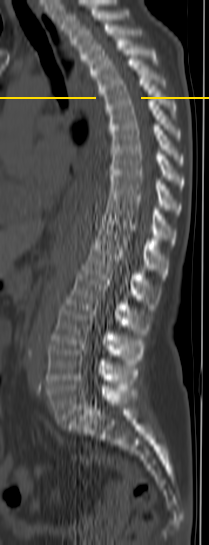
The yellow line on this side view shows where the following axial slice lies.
The slice is at T6.
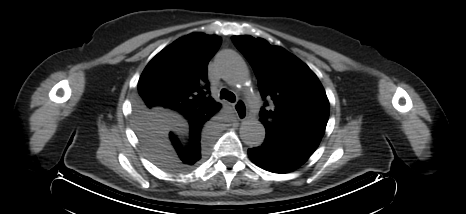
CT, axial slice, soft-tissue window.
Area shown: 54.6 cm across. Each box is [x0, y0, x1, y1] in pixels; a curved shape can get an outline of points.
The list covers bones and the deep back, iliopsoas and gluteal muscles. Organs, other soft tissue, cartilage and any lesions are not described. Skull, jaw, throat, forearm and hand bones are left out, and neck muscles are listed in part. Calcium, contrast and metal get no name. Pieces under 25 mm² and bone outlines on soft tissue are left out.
Labeled structures:
T6 vertebra: [215, 132, 242, 157] and [224, 173, 234, 186]
Part of T7: [201, 162, 225, 179] and [246, 171, 257, 179] and [233, 162, 242, 170]
Left 3rd rib: [308, 63, 321, 77]
Left 4th rib: [326, 89, 334, 104]
Left 5th rib: [326, 118, 334, 135]
Left 6th rib: [309, 147, 323, 165]
Left 7th rib: outline 244,155 252,164 264,171 273,174 296,174 296,176 281,180 265,179 245,164
Right 3rd rib: [148, 44, 165, 60]
Right 4th rib: [130, 73, 138, 87]
Right 5th rib: [123, 100, 130, 115]
Right 6th rib: [126, 129, 136, 146]
Right 7th rib: outline 212,155 215,157 214,162 209,167 203,169 193,180 177,180 180,175 191,174 and outline 141,159 147,161 173,180 155,176 144,166
Sternum: [217, 22, 244, 34]
Left humerus: [392, 88, 411, 111]
Right humerus: [49, 80, 70, 102]
Left scapula: [308, 148, 342, 181]
Right scapula: outline 121,153 136,172 148,183 148,186 145,187 121,164 119,159
Left deep back muscles: [233, 174, 261, 188]
Right deep back muscles: [197, 174, 224, 189]